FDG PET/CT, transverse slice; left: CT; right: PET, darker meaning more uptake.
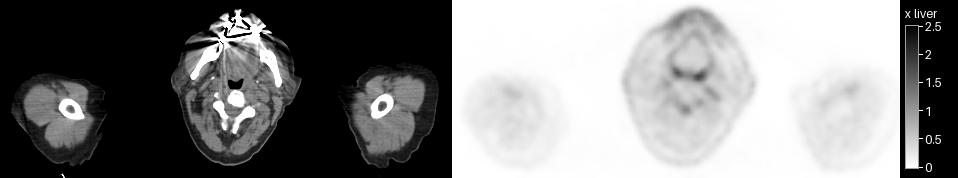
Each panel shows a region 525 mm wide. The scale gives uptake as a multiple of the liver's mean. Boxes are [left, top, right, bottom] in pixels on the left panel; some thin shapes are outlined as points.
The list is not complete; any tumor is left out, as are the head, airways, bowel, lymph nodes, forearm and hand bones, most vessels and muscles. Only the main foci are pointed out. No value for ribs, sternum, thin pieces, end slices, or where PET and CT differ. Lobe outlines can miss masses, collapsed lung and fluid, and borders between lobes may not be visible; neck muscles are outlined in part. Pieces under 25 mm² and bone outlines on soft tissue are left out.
Level of the upper cervical spine.
| Structure | Location | Uptake |
|---|---|---|
| left humerus | [372, 93, 393, 117] | about 0.3 x liver |
| right humerus | [58, 98, 82, 118] | about 0.3 x liver |
| cervical vertebrae (parts of two levels) | [228, 91, 243, 105] and [213, 102, 227, 121] and [245, 107, 253, 113] and [233, 110, 253, 127] | - |
A focus of increased uptake lies at the level of the upper neck, left of the midline, in front of the spine, at [241, 72, 252, 80]; up to 1.8 x liver. There is a focus of increased uptake at the level of the upper neck, near the midline, in front of the spine (up to 1.7 x liver), at [222, 69, 229, 76].